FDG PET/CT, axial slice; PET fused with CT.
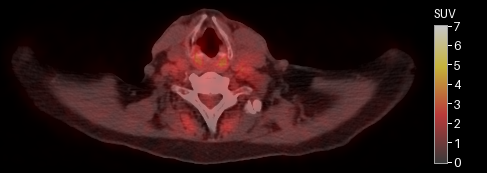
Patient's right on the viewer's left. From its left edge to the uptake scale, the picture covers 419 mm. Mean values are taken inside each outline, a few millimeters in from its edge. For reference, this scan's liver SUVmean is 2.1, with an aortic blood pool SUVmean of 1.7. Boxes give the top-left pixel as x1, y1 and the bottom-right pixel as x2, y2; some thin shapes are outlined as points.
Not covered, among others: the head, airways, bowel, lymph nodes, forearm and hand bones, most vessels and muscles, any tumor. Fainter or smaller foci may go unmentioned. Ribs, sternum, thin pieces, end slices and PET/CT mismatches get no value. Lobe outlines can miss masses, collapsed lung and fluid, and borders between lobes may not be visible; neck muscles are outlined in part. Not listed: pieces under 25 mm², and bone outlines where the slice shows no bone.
The slice passes through the lower neck.
Left paraspinal muscles (part) x1=219 y1=113 x2=249 y2=140: mean SUV 1.4. Right paraspinal muscles (part) x1=165 y1=107 x2=201 y2=137: mean SUV 1.7. Vertebrae (parts of three levels) x1=189 y1=73 x2=224 y2=87 and outline 225,78 228,79 227,90 249,87 251,92 239,93 235,103 221,111 212,132 201,111 172,87 177,85 192,90 192,81 202,87 217,87 and x1=245 y1=101 x2=254 y2=112: mean SUV 1.2. The left rib is at x1=253 y1=101 x2=260 y2=109.
There is a focus of increased uptake in the lower neck, right of the midline, in front of the spine (SUV up to 3.3 here), at x1=195 y1=54 x2=200 y2=64.